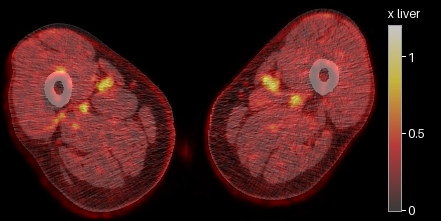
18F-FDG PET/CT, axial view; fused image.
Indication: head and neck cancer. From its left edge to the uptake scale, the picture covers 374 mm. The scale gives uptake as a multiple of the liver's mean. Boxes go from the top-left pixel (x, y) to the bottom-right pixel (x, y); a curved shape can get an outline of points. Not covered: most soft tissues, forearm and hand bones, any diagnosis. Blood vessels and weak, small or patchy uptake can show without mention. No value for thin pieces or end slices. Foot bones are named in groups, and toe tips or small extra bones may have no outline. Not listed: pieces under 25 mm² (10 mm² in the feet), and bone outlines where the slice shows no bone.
Thighs.
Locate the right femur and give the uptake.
At (44, 70) to (72, 107); mean uptake 0.2 times the liver's.
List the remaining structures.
Left femur: (309, 58) to (339, 95); mean uptake 0.2 times the liver's